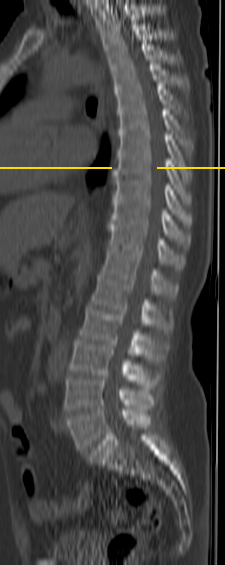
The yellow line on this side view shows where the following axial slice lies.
The line crosses the T8 vertebral body.
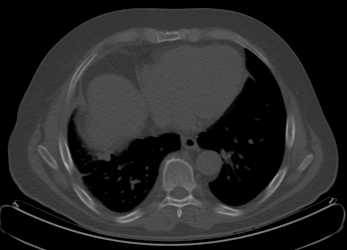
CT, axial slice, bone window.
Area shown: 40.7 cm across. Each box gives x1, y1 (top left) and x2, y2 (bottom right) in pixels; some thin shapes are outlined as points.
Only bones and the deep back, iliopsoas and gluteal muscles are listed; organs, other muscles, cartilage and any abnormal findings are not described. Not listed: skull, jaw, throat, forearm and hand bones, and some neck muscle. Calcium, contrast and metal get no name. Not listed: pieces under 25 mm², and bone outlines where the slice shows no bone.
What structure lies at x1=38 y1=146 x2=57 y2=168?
Right scapula.
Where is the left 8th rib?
At x1=213 y1=205 x2=241 y2=215.
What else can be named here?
Left deep back muscles: x1=183 y1=207 x2=219 y2=225
Part of T7: x1=177 y1=208 x2=181 y2=216
T8 vertebra: x1=163 y1=158 x2=194 y2=192 and x1=155 y1=195 x2=202 y2=210
Left scapula: x1=299 y1=156 x2=311 y2=169
Right 8th rib: x1=117 y1=209 x2=143 y2=222
Sternum: x1=155 y1=30 x2=184 y2=41
Left 5th rib: x1=238 y1=39 x2=269 y2=65
Right deep back muscles: x1=144 y1=207 x2=175 y2=226
Left 6th rib: x1=286 y1=117 x2=294 y2=147
Right 5th rib: outline 90,55 94,56 79,75 69,96 68,90 75,72
Right 7th rib: x1=75 y1=187 x2=98 y2=213
Left 7th rib: outline 284,169 286,170 279,184 267,198 261,201 266,195 267,187 280,170
Right 6th rib: x1=59 y1=139 x2=73 y2=173